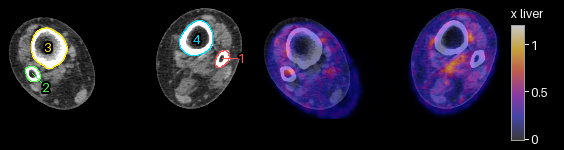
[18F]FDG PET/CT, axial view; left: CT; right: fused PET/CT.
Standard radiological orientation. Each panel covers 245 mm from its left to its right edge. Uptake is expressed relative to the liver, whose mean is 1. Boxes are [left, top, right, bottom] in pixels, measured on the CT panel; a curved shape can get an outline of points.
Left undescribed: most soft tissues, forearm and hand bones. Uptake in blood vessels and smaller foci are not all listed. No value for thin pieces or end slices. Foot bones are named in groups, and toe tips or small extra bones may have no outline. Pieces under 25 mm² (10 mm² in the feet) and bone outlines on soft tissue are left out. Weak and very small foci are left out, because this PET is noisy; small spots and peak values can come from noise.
Lower legs.
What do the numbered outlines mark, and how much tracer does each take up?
1: left fibula
2: right fibula
3: right tibia, mean uptake 0.1 times the liver's
4: left tibia, mean uptake 0.1 times the liver's